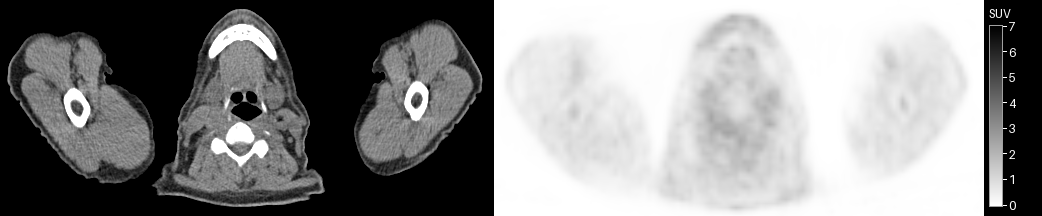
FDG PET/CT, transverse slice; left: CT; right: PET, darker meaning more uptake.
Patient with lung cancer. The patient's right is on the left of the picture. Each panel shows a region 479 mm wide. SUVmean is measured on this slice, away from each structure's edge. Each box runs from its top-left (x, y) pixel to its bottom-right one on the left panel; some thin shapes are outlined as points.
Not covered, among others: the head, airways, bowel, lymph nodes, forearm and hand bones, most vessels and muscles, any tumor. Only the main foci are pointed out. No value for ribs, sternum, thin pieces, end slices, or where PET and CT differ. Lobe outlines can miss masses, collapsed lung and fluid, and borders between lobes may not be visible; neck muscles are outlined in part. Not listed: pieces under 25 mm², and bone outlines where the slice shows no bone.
Level of the middle cervical spine.
Left humerus (405, 81) to (427, 120): SUVmean about 0.9. Right humerus, (64, 88) to (89, 127), SUVmean about 1.0. Cervical vertebrae (parts of two levels), (229, 122) to (252, 140) and (227, 135) to (232, 143) and outline (215, 138) (220, 139) (236, 156) (245, 156) (259, 141) (265, 141) (268, 149) (261, 157) (252, 152) (239, 165) (228, 152) (216, 152) (212, 148), SUVmean about 2.0.